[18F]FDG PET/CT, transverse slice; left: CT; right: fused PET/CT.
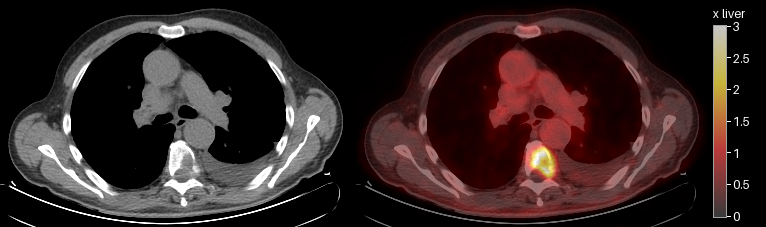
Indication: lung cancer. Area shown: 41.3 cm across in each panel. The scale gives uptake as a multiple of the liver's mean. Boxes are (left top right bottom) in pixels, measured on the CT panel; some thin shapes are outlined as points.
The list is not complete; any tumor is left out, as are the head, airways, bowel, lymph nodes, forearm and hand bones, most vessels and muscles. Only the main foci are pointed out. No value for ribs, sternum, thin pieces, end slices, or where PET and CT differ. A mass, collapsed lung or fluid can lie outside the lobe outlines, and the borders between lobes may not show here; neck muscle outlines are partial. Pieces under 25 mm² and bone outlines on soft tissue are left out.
Thoracic level.
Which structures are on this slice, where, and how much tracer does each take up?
Right lower lobe (83 124 174 187): mean uptake 0.3 times the liver's. The left upper lobe is at (167 32 284 141), mean uptake 0.2 times the liver's. The right upper lobe is at (71 33 161 153), mean uptake 0.2 times the liver's. Aorta, (143 50 179 85) and (183 118 214 148), mean uptake 0.8 times the liver's. Pulmonary artery, (181 73 225 123) and (145 103 165 116), mean uptake 0.8 times the liver's. Left deep back muscles, (187 188 213 202), mean uptake 0.3 times the liver's. The right deep back muscles are at (150 188 178 204), mean uptake 0.4 times the liver's. Left scapula: outline 312,115 318,117 317,122 308,132 304,142 296,154 279,174 273,184 269,186 271,179 284,166 290,155 304,140 307,132 307,122 309,117. Right scapula at outline 43,145 50,146 64,167 72,170 87,185 98,189 102,196 78,182 53,158 43,153 39,149. The sternum is at (159 25 184 37). Vertebrae (parts of two levels), (169 144 195 173) and (165 180 201 193) and (181 198 186 205), no mean, as the focus overlaps it. Right ribs: (73 63 88 89) and (64 115 70 133) and (70 146 81 162) and (87 171 115 194). Left ribs: (269 61 284 83) and (286 107 293 126) and (276 137 286 154) and (248 167 271 189).
A focus of increased uptake lies at the edge of the spine, at (176 148 199 178); peak above 3 times the liver's mean, the top of the scale. At the edge of a vertebra, degenerative change or muscle can take up FDG; infection, inflammation or a tumor can look the same.